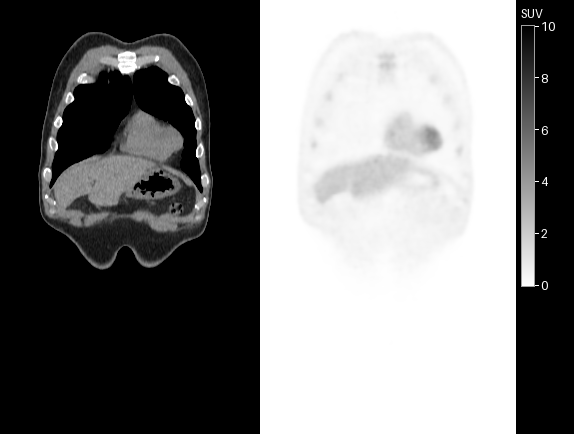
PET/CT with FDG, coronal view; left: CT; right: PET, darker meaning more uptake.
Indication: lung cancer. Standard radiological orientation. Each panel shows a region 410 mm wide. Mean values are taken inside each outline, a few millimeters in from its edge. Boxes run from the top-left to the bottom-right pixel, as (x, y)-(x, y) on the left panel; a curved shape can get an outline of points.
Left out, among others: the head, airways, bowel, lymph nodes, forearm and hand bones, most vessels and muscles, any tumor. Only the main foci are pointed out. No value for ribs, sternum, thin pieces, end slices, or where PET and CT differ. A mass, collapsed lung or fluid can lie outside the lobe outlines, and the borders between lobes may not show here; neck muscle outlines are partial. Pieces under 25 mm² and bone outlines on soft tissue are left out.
The plane lies in the front part of the trunk.
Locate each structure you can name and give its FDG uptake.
Liver, (54, 156)-(154, 209), mean SUV 1.8. Lower lobe of the left lung: (188, 173)-(200, 190). Lower lobe of the right lung at (51, 170)-(61, 184). Middle lobe of the right lung (52, 108)-(127, 169): mean SUV 0.3. Upper lobe of the left lung (134, 66)-(198, 172): mean SUV 0.3. Upper lobe of the right lung (65, 72)-(132, 113): mean SUV 0.3. Stomach with its contents (124, 168)-(179, 198): mean SUV 0.8. Heart muscle, (165, 128)-(182, 149), SUV up to 4.4 here. Right ventricle (126, 112)-(169, 158): mean SUV 1.7. The sternum is at (117, 51)-(137, 72). Right ribs: (77, 75)-(83, 81) and (66, 93)-(73, 102) and (54, 117)-(61, 127) and (49, 138)-(57, 149). Left ribs: (169, 77)-(178, 85) and (185, 96)-(192, 106) and (195, 119)-(200, 130) and (196, 145)-(202, 156).